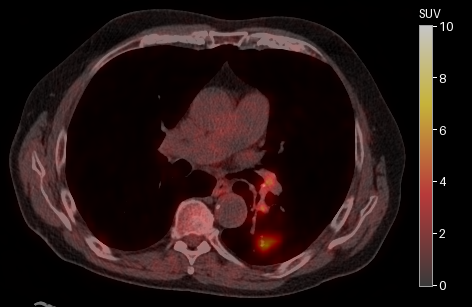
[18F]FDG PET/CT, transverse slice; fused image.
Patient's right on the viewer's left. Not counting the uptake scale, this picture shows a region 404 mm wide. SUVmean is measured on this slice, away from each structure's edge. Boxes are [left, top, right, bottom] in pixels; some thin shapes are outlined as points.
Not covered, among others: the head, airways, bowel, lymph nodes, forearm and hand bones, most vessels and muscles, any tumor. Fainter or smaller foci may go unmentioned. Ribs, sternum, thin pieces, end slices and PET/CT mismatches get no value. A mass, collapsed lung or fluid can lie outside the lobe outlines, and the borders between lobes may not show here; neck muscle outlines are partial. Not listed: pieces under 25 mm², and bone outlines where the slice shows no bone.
The slice passes through the chest.
Structures:
- Left lower lobe: [222, 152, 353, 264]; SUVmean 0.4
- Right lower lobe: [69, 164, 215, 249]; SUVmean 0.3
- Left upper lobe: [228, 47, 353, 177]; SUVmean 0.3
- Right upper lobe: [66, 46, 229, 183]; SUVmean 0.2
- Aorta: [191, 89, 230, 129] and [216, 193, 247, 228]; SUVmean 1.2
- Pulmonary artery: [174, 92, 269, 162] and [266, 176, 281, 192]; SUVmean 1.3 outside the focus
- Left deep back muscles: [197, 255, 235, 280]; SUVmean 1.2
- Right deep back muscles: [148, 253, 185, 274]; SUVmean 1.3
- Left scapula: outline 372,196 376,197 376,202 356,231 346,240 329,247 333,240 349,234 356,227 362,209
- Right scapula: outline 34,153 44,169 42,187 52,205 67,216 70,228 52,209 42,193 40,177 32,167
- Sternum: [207, 31, 247, 47]
- Vertebrae (parts of three levels): [174, 199, 213, 237] and [177, 241, 185, 246] and [199, 241, 207, 248] and [174, 246, 209, 263] and [188, 266, 193, 272]; SUVmean 2.2
- Right ribs: outline 129,39 137,39 138,45 109,58 96,71 93,69 91,71 103,56 113,52 118,45 and [56, 132, 65, 172] and [62, 190, 75, 220] and [88, 236, 118, 259]
- Left ribs: [354, 121, 362, 169] and [331, 198, 352, 232] and [210, 232, 244, 267] and outline 306,252 309,252 309,259 293,271 281,277 263,274 275,272 280,264
A focus of increased uptake lies in the left lung field, in or next to the left lower lobe, at [255, 233, 280, 253]; peak SUV 6.2 in this picture. There is a focus of increased uptake at the edge of the pulmonary artery (peak SUV 4.9 in this picture), at [265, 178, 272, 185]. A focus of increased uptake lies in the chest, left of the midline, next to the left lower lobe, at [255, 203, 267, 215]; peak SUV 4.9 in this picture. Focal uptake in the chest, left of the midline, next to the left lower lobe and the pulmonary artery, at [258, 179, 269, 196]: peak SUV 3.0 in this picture.